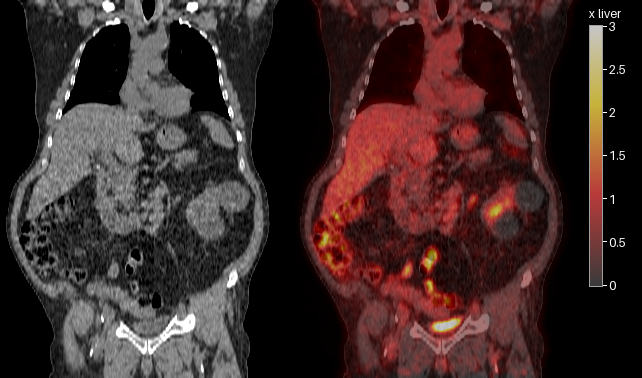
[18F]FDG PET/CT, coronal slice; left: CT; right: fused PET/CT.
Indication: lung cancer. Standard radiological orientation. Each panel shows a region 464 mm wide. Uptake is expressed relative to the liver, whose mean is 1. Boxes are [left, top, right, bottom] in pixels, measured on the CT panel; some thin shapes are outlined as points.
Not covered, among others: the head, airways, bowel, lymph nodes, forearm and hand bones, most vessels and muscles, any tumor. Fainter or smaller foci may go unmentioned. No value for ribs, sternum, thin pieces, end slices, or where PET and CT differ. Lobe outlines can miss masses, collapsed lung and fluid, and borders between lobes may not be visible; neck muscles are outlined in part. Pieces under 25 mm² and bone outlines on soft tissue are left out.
The plane lies in the middle of the trunk.
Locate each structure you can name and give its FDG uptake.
Outlined structures:
- Bladder: [133, 316, 167, 333]; peak above the display maximum of 3 x liver
- Left kidney: [186, 191, 219, 224]; about 1.2 x liver
- Liver: [27, 103, 155, 218]; mean uptake on this slice 1.0 times the whole liver's mean
- Lower lobe of the left lung: outline 223,103 223,105 227,109 228,118 226,118 225,115 220,115 219,111 214,111 213,108 203,108 203,106 222,106
- Middle lobe of the right lung: [66, 78, 123, 108]; about 0.3 x liver
- Upper lobe of the left lung: [168, 22, 223, 108]; about 0.2 x liver
- Upper lobe of the right lung: [75, 25, 129, 83]; about 0.2 x liver
- Pancreas: [110, 172, 135, 211] and [172, 150, 196, 168]; about 0.6 x liver
- Spleen: [202, 116, 233, 146]; about 0.5 x liver
- Stomach with its contents: [156, 125, 186, 149]; about 0.8 x liver
- Left lobe of the thyroid: [153, 0, 162, 21]
- Right lobe of the thyroid: [134, 0, 143, 18]
- Heart muscle: outline 169,84 182,84 190,94 189,108 185,115 179,115 178,118 160,118 153,108 153,106 156,106 162,112 176,112 177,109 182,108 184,102 183,94 180,90 169,90
- Right atrium: [119, 81, 148, 111]; about 0.7 x liver
- Left ventricle: [152, 87, 183, 111]; about 0.8 x liver
- Aorta: [132, 34, 166, 90]; about 0.8 x liver
- Left external iliac or femoral artery: [179, 303, 184, 308]
- Right external iliac or femoral artery: [101, 306, 108, 321]
- Right femoral artery: [92, 334, 97, 349]
- Left external iliac or femoral vein: [176, 306, 184, 318]
- Right external iliac or femoral vein: outline 109,309 113,309 113,318 108,325 107,330 104,331 103,343 100,343 100,337 103,333 105,319 108,315
- IVC: [127, 109, 139, 118]
- Portal or splenic vein: outline 105,150 108,150 109,155 113,156 119,166 125,166 133,174 116,174 115,171 112,171 110,166 106,165 106,162 100,158 and [154, 159, 168, 174]
- Pulmonary artery: [148, 59, 162, 74]; about 0.7 x liver
- Left iliopsoas muscle: [190, 275, 226, 343]; about 0.4 x liver
- Right iliopsoas muscle: [71, 300, 95, 333]; about 0.4 x liver
- Left acetabulum and pubis: outline 175,316 181,322 187,316 194,316 193,327 191,330 185,330 184,333 170,333 150,355 148,341 151,340 151,337 159,337; about 0.4 x liver
- Left iliac bone: [228, 272, 236, 286]
- Right pubis: outline 121,322 137,337 142,337 142,340 145,341 145,352 141,352 131,340 127,340 126,336 118,336 116,331; about 0.5 x liver
- Left clavicle: [187, 3, 196, 11]
- Right clavicle: [103, 3, 113, 11]
- Right ribs: [106, 19, 119, 24] and [94, 28, 98, 36] and [80, 44, 84, 49] and [75, 59, 79, 68] and [71, 75, 74, 83] and [65, 91, 69, 102] and [56, 109, 61, 118] and [48, 137, 51, 146]
- Left ribs: [179, 19, 189, 27] and [200, 31, 206, 36] and [212, 47, 216, 52] and [217, 59, 220, 68] and [219, 75, 222, 83] and [223, 91, 227, 99] and [228, 106, 233, 118] and [237, 131, 241, 140] and [240, 159, 244, 168]
Increased uptake in or close to the left kidney lies at [198, 206, 205, 215]; up to 2.3 x liver.
There is also increased uptake at [133, 253, 140, 265], [27, 234, 33, 243] and [134, 281, 137, 286] (brightest of these: up to 2.7 x liver), outside the named organs.